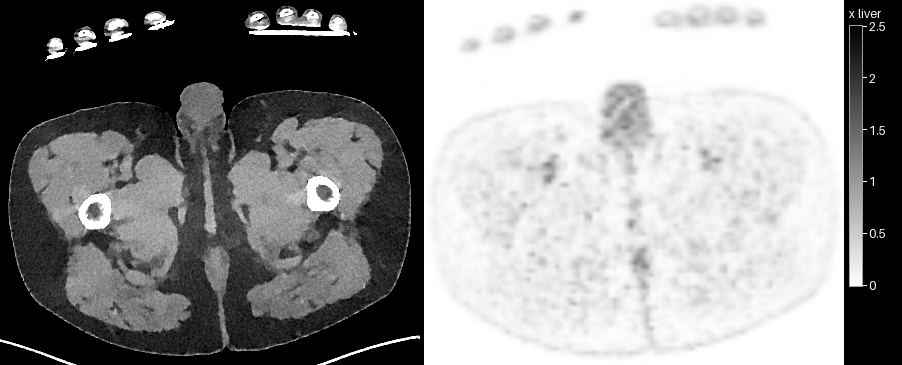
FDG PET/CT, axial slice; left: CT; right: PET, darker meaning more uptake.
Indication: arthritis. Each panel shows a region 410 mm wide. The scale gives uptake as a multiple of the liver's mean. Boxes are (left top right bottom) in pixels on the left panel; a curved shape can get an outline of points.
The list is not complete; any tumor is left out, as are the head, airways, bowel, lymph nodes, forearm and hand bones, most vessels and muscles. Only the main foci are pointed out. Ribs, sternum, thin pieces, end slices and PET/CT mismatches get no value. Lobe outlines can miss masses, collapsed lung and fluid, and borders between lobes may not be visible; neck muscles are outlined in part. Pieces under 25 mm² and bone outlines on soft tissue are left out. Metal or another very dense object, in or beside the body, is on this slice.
Upper thighs.
| Structure | Location | Uptake |
|---|---|---|
| left gluteus maximus | (253 230 363 315) | about 0.2 x liver |
| right gluteus maximus | (70 246 184 328) | about 0.2 x liver |
| left femur | (306 174 339 210) | about 0.3 x liver |
| right femur | (79 192 112 228) | about 0.3 x liver |